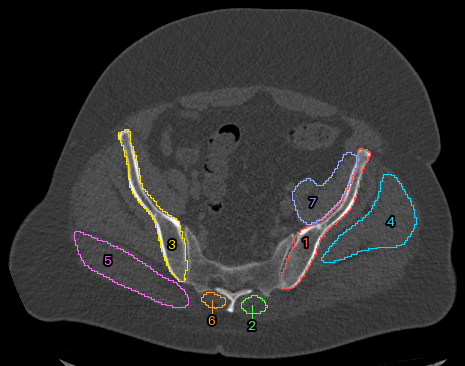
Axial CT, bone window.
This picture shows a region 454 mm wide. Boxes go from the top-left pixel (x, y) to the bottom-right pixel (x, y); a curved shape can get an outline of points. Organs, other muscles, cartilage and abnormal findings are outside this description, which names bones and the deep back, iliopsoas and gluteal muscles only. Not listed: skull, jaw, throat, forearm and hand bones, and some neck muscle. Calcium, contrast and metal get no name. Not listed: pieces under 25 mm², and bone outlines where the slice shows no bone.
Pelvis.
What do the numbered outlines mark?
1: left ilium
2: left deep back muscles
3: right ilium
4: left gluteus medius
5: right gluteus maximus
6: right deep back muscles
7: left iliopsoas
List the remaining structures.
Sacrum: outline (186, 229) (196, 238) (203, 257) (228, 268) (270, 260) (278, 243) (293, 237) (293, 244) (280, 268) (280, 287) (275, 287) (265, 296) (258, 288) (260, 280) (251, 277) (242, 285) (251, 289) (250, 293) (236, 298) (233, 311) (228, 310) (228, 298) (214, 290) (223, 285) (219, 276) (209, 274) (207, 287) (211, 290) (198, 293) (190, 282) (186, 282)
Left gluteus maximus: (285, 254) to (405, 311)
Right gluteus medius: (72, 155) to (159, 254)
Left gluteus minimus: outline (369, 161) (379, 172) (373, 196) (361, 216) (347, 227) (334, 231) (334, 226) (354, 205) (363, 169)
Right gluteus minimus: outline (114, 148) (122, 154) (128, 188) (150, 217) (150, 225) (144, 225) (124, 205) (109, 176) (109, 151)
Right iliopsoas: (137, 149) to (187, 213)